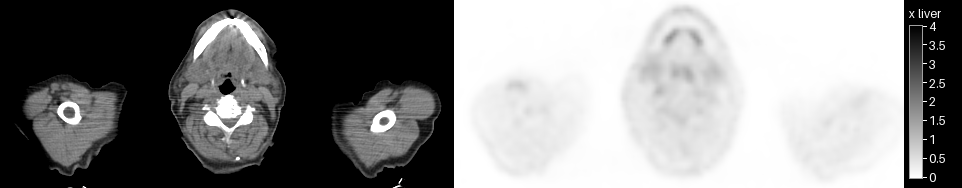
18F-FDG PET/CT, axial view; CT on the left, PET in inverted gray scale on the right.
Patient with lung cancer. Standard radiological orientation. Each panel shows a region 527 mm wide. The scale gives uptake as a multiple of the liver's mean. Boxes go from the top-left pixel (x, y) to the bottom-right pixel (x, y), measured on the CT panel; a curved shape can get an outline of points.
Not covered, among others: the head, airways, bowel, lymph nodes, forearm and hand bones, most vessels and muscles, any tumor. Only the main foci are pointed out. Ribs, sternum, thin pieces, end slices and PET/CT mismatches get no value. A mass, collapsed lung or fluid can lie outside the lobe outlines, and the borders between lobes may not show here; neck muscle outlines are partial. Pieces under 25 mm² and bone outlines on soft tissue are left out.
Level of the middle cervical spine.
[{"structure": "left humerus", "location": "(371, 110) to (395, 132)", "uptake": "mean uptake 0.3 times the liver's"}, {"structure": "right humerus", "location": "(58, 102) to (80, 124)", "uptake": "mean uptake 0.4 times the liver's"}, {"structure": "cervical vertebrae (parts of two levels)", "location": "(217, 97) to (239, 117) and (247, 106) to (253, 110) and outline (208, 112) (213, 113) (228, 129) (233, 128) (244, 114) (250, 113) (251, 116) (241, 119) (234, 128) (226, 130) (220, 125) (208, 124) (205, 121) (205, 116) and (237, 117) to (251, 125)", "uptake": "mean uptake 0.6 times the liver's"}]
Focal uptake at the level of the middle of the neck, over 4 cm in front of the spine, at (212, 32) to (220, 41): peak uptake 1.7 times the liver's mean.